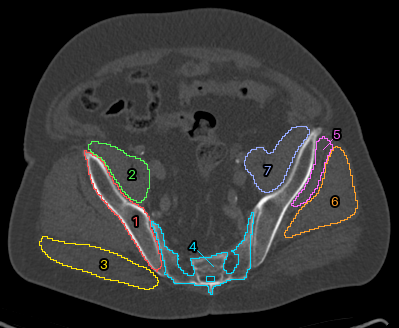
CT, axial slice, bone window.
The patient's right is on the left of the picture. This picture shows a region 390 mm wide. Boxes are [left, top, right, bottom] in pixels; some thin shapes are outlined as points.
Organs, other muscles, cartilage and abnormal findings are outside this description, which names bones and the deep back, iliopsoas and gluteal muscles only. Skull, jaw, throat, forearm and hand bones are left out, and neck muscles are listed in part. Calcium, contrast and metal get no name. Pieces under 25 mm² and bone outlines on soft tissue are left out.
Pelvis.
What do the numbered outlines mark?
1: right ilium
2: right iliopsoas
3: right gluteus maximus
4: sacrum
5: left gluteus minimus
6: left gluteus medius
7: left iliopsoas
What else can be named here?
Left ilium: outline 318,127 321,131 315,140 314,162 307,180 287,206 266,256 254,266 251,249 254,207 262,196 284,182 299,147 311,130
Left gluteus maximus: [258, 227, 357, 283]
Right gluteus medius: [42, 163, 129, 246]
Right gluteus minimus: outline 73,156 83,161 87,180 117,222 102,217 87,202 70,165